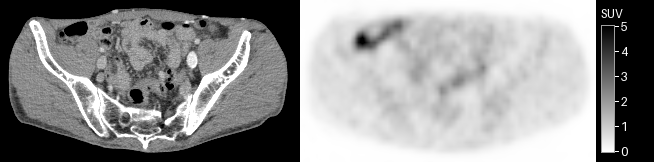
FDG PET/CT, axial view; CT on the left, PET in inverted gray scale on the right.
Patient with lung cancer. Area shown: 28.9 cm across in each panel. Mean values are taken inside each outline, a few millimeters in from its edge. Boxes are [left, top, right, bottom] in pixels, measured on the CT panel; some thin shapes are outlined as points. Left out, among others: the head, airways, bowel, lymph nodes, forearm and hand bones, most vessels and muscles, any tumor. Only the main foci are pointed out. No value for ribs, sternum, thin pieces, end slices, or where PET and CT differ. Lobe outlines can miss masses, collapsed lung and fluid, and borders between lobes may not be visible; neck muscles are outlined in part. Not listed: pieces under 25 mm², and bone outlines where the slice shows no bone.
Pelvic level.
The left iliac vein is at [188, 52, 196, 68]. Right iliac vein: [97, 57, 105, 68]. Left deep back muscles: [152, 140, 168, 148]. Right deep back muscles at [117, 137, 139, 147]. Left gluteus maximus outline 268,101 270,108 259,116 189,142 215,117: SUVmean 0.6. Right gluteus maximus outline 25,103 67,115 84,124 99,140 85,139 57,123 34,116 26,110: SUVmean 0.6. Left gluteus medius, outline 266,41 271,41 281,61 281,83 276,93 268,100 240,103 214,111 229,92 259,70, SUVmean 0.7. Right gluteus medius, outline 18,46 24,49 28,62 43,80 70,97 76,104 76,113 68,113 48,103 32,102 18,93 11,73 12,52, SUVmean 0.7. Left gluteus minimus, outline 257,37 265,40 258,68 242,82 228,88 228,84 248,63 252,40, SUVmean 0.7. Right gluteus minimus: outline 28,34 33,41 37,59 62,83 62,86 38,73 29,62 26,50. Left iliopsoas [197, 23, 247, 73]: SUVmean 0.7. Right iliopsoas [48, 34, 97, 76]: SUVmean 0.8. Left ilium, outline 245,31 251,34 247,63 219,92 199,125 190,134 186,133 191,95 205,75 213,74 234,56, SUVmean 1.1. Right ilium, outline 31,20 36,20 44,32 51,57 66,71 87,78 93,84 104,136 89,127 68,84 41,62 29,26, SUVmean 1.1. Sacrum, [98, 89, 190, 147], SUVmean 0.8.
There is increased uptake outside the named organs at [57, 35, 68, 45] (peak above SUV 5, the top of the scale).